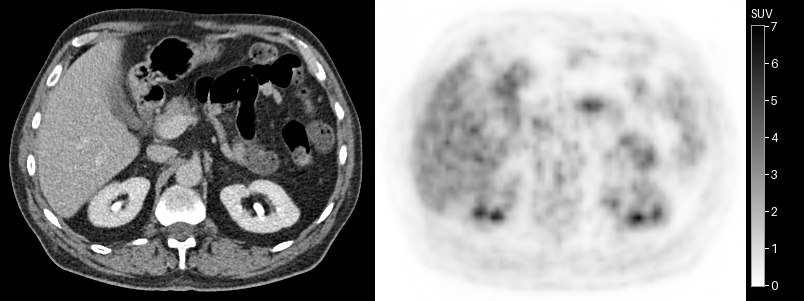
FDG PET/CT, transverse slice; left: CT; right: PET, darker meaning more uptake.
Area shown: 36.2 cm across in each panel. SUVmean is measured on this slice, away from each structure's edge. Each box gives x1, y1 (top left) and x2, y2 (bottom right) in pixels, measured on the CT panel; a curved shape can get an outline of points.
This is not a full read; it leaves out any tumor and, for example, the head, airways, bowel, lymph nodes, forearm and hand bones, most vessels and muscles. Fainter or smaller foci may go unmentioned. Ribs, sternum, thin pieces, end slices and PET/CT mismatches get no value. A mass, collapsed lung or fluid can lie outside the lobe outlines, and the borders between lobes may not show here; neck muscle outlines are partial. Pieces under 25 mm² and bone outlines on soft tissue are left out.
Abdominal level.
[{"structure": "gallbladder", "location": "x1=107 y1=78 x2=133 y2=120", "uptake": "SUVmean 2.2"}, {"structure": "left kidney", "location": "x1=221 y1=180 x2=300 y2=233", "uptake": "SUVmean 2.6"}, {"structure": "right kidney", "location": "x1=88 y1=177 x2=149 y2=227", "uptake": "SUVmean 3.0"}, {"structure": "liver", "location": "x1=37 y1=38 x2=140 y2=217", "uptake": "SUVmean 2.6"}, {"structure": "pancreas", "location": "x1=154 y1=97 x2=193 y2=126", "uptake": "SUVmean 1.1"}, {"structure": "stomach", "location": "x1=144 y1=38 x2=216 y2=82", "uptake": "SUVmean 0.6; in or next to it: peak SUV 4.1 in this picture"}, {"structure": "aorta", "location": "x1=176 y1=161 x2=201 y2=185", "uptake": "SUVmean 2.0"}, {"structure": "inferior vena cava", "location": "x1=147 y1=144 x2=173 y2=162", "uptake": "SUVmean 1.4"}, {"structure": "portal and splenic vein", "location": "x1=156 y1=115 x2=193 y2=137", "uptake": "SUVmean 1.9"}, {"structure": "left deep back muscles", "location": "x1=190 y1=243 x2=260 y2=274", "uptake": "SUVmean 0.8"}, {"structure": "right deep back muscles", "location": "x1=108 y1=246 x2=175 y2=273", "uptake": "SUVmean 1.0"}, {"structure": "vertebra", "location": "x1=155 y1=205 x2=205 y2=225 and x1=168 y1=239 x2=194 y2=268"}, {"structure": "right ribs", "location": "x1=47 y1=66 x2=61 y2=85 and x1=33 y1=112 x2=39 y2=126 and x1=28 y1=155 x2=33 y2=173 and x1=44 y1=209 x2=59 y2=227 and x1=133 y1=238 x2=147 y2=243 and x1=91 y1=244 x2=109 y2=253"}, {"structure": "left ribs", "location": "x1=318 y1=64 x2=324 y2=77 and x1=334 y1=103 x2=343 y2=117 and x1=341 y1=146 x2=346 y2=162 and x1=318 y1=203 x2=332 y2=222 and x1=273 y1=241 x2=292 y2=250"}]
On PET there is increased uptake at x1=254 y1=212 x2=270 y2=223 and x1=278 y1=210 x2=284 y2=219, in or next to the left kidney (highest among them: peak SUV 6.8 in this picture). Increased uptake in or close to the right kidney lies at x1=99 y1=206 x2=127 y2=220; peak SUV 6.1 in this picture.
There is increased uptake outside the named organs at x1=209 y1=102 x2=224 y2=110 (peak SUV 5.2 in this picture).